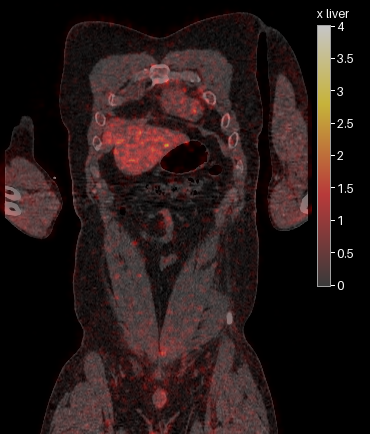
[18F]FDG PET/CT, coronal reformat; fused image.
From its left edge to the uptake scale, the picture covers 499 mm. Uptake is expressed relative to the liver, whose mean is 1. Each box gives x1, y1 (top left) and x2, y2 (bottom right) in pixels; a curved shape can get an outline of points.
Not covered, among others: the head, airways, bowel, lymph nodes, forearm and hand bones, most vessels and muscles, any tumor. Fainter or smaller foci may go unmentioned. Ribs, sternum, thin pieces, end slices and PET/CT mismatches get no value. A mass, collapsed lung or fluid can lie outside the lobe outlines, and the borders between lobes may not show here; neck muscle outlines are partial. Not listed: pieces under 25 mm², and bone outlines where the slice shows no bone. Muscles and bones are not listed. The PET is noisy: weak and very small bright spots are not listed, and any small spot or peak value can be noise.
The plane lies in the front part of the trunk.
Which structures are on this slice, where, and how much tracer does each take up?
The liver is at x1=102 y1=120 x2=189 y2=176, here 1.0 times the whole liver's mean. The stomach is at x1=158 y1=141 x2=209 y2=175, mean uptake 0.1 times the liver's. Right ventricle, x1=161 y1=88 x2=201 y2=119, mean uptake 0.5 times the liver's.